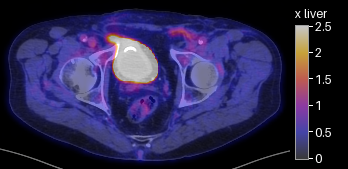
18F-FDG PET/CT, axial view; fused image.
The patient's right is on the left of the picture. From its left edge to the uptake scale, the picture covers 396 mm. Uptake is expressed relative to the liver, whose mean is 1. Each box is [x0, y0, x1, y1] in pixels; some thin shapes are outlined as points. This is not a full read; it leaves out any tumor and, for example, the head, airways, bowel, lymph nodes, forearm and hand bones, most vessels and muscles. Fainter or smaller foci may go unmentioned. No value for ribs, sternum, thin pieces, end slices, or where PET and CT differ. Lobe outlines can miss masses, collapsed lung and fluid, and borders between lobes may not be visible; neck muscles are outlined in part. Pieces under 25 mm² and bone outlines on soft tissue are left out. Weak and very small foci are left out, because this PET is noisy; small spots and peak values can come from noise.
The slice passes through the pelvis.
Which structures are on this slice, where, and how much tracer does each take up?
| Structure | Location | Uptake |
|---|---|---|
| urinary bladder | [117, 37, 151, 78] | peak above 2.5 times the liver's mean, the top of the scale |
| left external iliac or femoral artery | [198, 36, 206, 44] | - |
| right femoral artery | [79, 34, 86, 40] | - |
| left external iliac or femoral vein | [186, 40, 197, 49] | - |
| right femoral vein | [87, 37, 96, 46] | - |
| left gluteus maximus | outline 253,98 252,112 241,121 212,129 173,148 161,151 153,148 153,143 157,139 178,125 204,114 219,112 242,104 | mean uptake 0.3 times the liver's |
| right gluteus maximus | outline 32,100 56,108 73,109 94,118 117,131 126,140 127,147 123,150 112,148 81,130 51,121 33,110 | mean uptake 0.3 times the liver's |
| left gluteus medius | [224, 63, 266, 105] | mean uptake 0.5 times the liver's |
| right gluteus medius | [27, 66, 53, 103] | mean uptake 0.5 times the liver's |
| left gluteus minimus | outline 237,59 243,62 243,66 237,72 231,87 219,99 211,101 211,98 228,78 | mean uptake 0.4 times the liver's |
| right gluteus minimus | outline 48,67 48,77 51,83 56,89 70,95 72,100 64,100 45,88 44,73 | - |
| left iliopsoas | [196, 35, 235, 56] | mean uptake 0.5 times the liver's |
| right iliopsoas | [61, 37, 81, 51] | mean uptake 0.5 times the liver's |
| left ilium, acetabulum and superior pubic ramus | [169, 48, 218, 106] | mean uptake 0.4 times the liver's |
| right ilium, acetabulum and superior pubic ramus | outline 117,43 119,44 117,55 107,62 103,78 106,112 98,106 77,99 76,95 78,91 86,89 93,82 95,72 97,74 99,72 98,67 94,63 93,66 87,60 89,56 | mean uptake 0.6 times the liver's |
| sacrum | [130, 135, 156, 141] | - |
| left femur | [191, 62, 219, 88] | mean uptake 0.2 times the liver's |
| right femur | [59, 57, 96, 93] | mean uptake 0.3 times the liver's |
On PET there is increased uptake at [108, 35, 157, 82], in or next to the urinary bladder (peak above 2.5 times the liver's mean, the top of the scale). The bladder's uptake reaches beyond its CT outline.